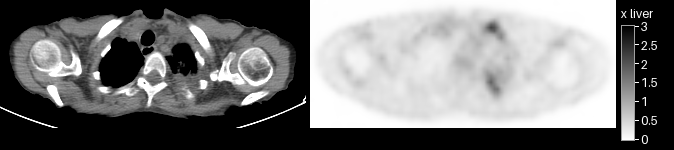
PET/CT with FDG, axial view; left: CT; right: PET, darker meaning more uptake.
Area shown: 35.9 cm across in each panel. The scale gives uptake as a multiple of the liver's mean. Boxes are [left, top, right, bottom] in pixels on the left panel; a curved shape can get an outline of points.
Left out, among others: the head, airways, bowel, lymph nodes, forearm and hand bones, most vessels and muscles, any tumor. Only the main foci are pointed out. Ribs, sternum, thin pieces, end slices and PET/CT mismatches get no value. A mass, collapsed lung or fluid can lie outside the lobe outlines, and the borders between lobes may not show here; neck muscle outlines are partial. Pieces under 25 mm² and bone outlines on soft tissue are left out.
Lower neck and top of the chest.
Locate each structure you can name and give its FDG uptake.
The left upper lobe is at [167, 44, 196, 75]. The right upper lobe is at [99, 38, 142, 86], mean uptake 0.3 times the liver's. Left deep back muscles at [154, 89, 175, 106]. Right deep back muscles at [124, 91, 146, 104]. The left clavicle is at [191, 27, 209, 51] and [210, 71, 217, 79]. Right clavicle at [97, 21, 118, 40]. Left humerus [238, 48, 271, 85]: mean uptake 0.2 times the liver's. Right humerus [31, 40, 61, 74]: mean uptake 0.2 times the liver's. Left scapula: [218, 54, 244, 83] and [243, 90, 267, 103]. Right scapula [50, 52, 81, 76] and [46, 85, 61, 104]: mean uptake 0.5 times the liver's. The vertebrae (parts of three levels) are at [151, 53, 160, 57] and [143, 58, 165, 76] and outline 139,82 147,83 150,86 156,86 162,83 166,85 151,97 150,104 147,105 149,98 148,94 146,90 139,85 and [127, 88, 136, 94]. The right ribs are at [101, 46, 110, 56] and [94, 72, 99, 79] and [119, 82, 133, 92] and [101, 87, 109, 92]. Left ribs at [195, 53, 203, 65] and [167, 69, 190, 98] and [198, 80, 205, 88].
There is a focus of increased uptake in the lower neck or upper chest, left of the midline (peak uptake 2.2 times the liver's mean), at [175, 22, 188, 33]. Focal uptake in the lower neck or upper chest, left of the midline, next to a left rib and the left upper lobe, at [178, 75, 188, 90]: peak uptake 1.7 times the liver's mean.